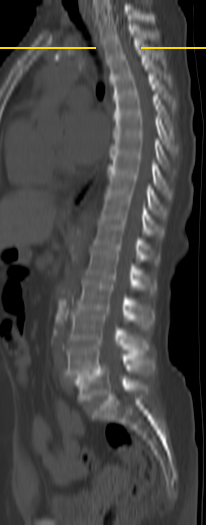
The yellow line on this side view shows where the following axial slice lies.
The slice is at T3.
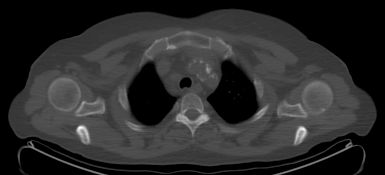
Transverse CT slice, bone window.
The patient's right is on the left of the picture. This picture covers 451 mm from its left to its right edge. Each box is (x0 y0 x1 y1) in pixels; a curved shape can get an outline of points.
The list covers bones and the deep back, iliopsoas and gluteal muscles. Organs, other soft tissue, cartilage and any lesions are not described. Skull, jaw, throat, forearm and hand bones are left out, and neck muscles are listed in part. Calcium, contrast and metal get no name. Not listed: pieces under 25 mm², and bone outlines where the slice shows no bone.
Labeled structures:
- T3: (174 94 208 134)
- Left rib 1: (225 47 232 57)
- Left rib 2: (254 79 262 97)
- Left rib 3: (251 105 267 121)
- Left rib 4: (219 124 228 131)
- Right rib 1: (140 52 151 65)
- Right rib 2: (119 88 127 110)
- Right rib 3: (127 122 143 131)
- Sternum: (164 30 213 49)
- Left humerus: (301 81 332 116)
- Right humerus: (48 77 81 114)
- Left scapula: (277 101 309 117) and (294 125 307 144)
- Right scapula: (72 98 104 116) and (76 123 90 143)
- Left paraspinal muscles: (196 125 220 144)
- Right paraspinal muscles: (164 125 189 143)